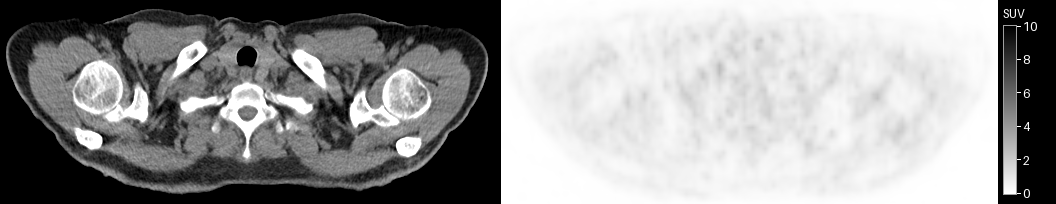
[18F]FDG PET/CT, transverse slice; left: CT; right: PET, darker meaning more uptake.
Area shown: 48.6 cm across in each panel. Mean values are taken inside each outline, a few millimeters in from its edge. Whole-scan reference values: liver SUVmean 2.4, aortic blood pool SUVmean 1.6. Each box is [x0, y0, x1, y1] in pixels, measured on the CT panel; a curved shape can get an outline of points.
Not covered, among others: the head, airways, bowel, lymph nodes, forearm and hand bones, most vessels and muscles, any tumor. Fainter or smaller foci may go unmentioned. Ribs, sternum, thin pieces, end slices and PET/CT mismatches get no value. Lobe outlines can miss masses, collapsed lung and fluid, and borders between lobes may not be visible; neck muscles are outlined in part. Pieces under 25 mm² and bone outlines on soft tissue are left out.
Lower neck and top of the chest.
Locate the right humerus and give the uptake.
At [72, 61, 122, 116]; SUVmean 0.6.
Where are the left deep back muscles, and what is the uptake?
At [254, 126, 282, 155]; SUVmean 1.0.
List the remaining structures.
Left scapula: [350, 91, 401, 127] and [396, 137, 421, 156]; SUVmean 1.0
Left clavicle: [292, 49, 328, 91]; SUVmean 0.8
Left humerus: [382, 69, 431, 120]; SUVmean 0.6
Vertebrae (parts of three levels): [232, 82, 262, 94] and outline 232,96 238,99 262,96 265,103 277,112 273,118 266,118 254,127 248,143 236,121 218,114 and [212, 122, 219, 131] and [275, 122, 280, 131] and [244, 149, 248, 155]; SUVmean 1.5
Right rib: [181, 97, 224, 112]
Right scapula: [100, 86, 149, 123] and [75, 127, 101, 149]; SUVmean 1.1
Right clavicle: outline 198,41 206,47 206,51 182,71 172,81 167,94 163,94 180,53; SUVmean 0.6
Right deep back muscles: [214, 124, 240, 152]; SUVmean 0.9
Left rib: [267, 94, 311, 112]
Right thyroid lobe: [220, 46, 239, 75]; SUVmean 1.1, below the liver
Left thyroid lobe: [247, 40, 273, 79]; SUVmean 1.3, below the liver